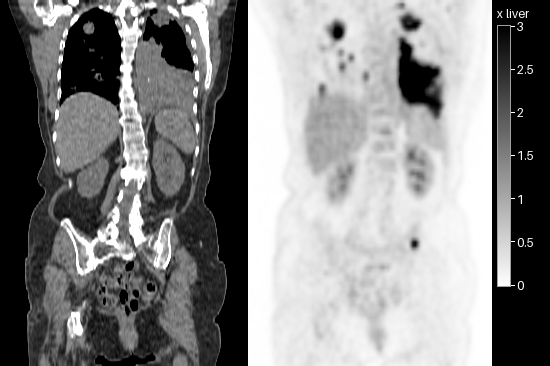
PET/CT with FDG, coronal reformat; left: CT; right: PET, darker meaning more uptake.
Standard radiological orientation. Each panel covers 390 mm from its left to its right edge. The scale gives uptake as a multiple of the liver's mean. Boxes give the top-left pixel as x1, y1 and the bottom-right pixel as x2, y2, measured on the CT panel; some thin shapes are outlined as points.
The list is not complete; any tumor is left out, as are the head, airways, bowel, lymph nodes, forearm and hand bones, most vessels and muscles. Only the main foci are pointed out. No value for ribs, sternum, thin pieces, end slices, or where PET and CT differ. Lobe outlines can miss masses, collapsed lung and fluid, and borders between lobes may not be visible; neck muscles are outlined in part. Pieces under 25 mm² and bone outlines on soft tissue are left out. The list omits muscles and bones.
The plane lies in the back part of the trunk.
Anatomy and uptake:
- Left kidney: x1=152 y1=138 x2=185 y2=196; about 1.1 x liver
- Right kidney: x1=77 y1=160 x2=108 y2=196; about 1.1 x liver
- Liver: x1=56 y1=91 x2=118 y2=171; here 1.0 times the whole liver's mean
- Lower lobe of the right lung: x1=61 y1=44 x2=120 y2=102; about 0.5 x liver away from the focus
- Upper lobe of the left lung: x1=144 y1=9 x2=193 y2=68; about 0.5 x liver
- Upper lobe of the right lung: x1=63 y1=9 x2=119 y2=62; about 0.4 x liver
- Spleen: x1=155 y1=109 x2=194 y2=152; about 0.8 x liver
- Aorta: x1=136 y1=41 x2=152 y2=115; about 0.8 x liver
An area of increased uptake lies in the chest, left of the midline, next to the upper lobe of the left lung and the aorta, covering x1=150 y1=38 x2=193 y2=115; peak above the display maximum of 3 x liver. A focus of increased uptake lies in the right lung field, in or next to the upper lobe of the right lung, at x1=80 y1=22 x2=96 y2=40; peak above the display maximum of 3 x liver. A focus of increased uptake lies in the left lung field, in or next to the upper lobe of the left lung, at x1=152 y1=13 x2=173 y2=30; peak above the display maximum of 3 x liver. There is a focus of increased uptake in the left iliac bone (up to 2.8 x liver), at x1=164 y1=241 x2=168 y2=246. Focal uptake at the edge of the lower lobe of the right lung, at x1=92 y1=63 x2=96 y2=71: up to 1.9 x liver.